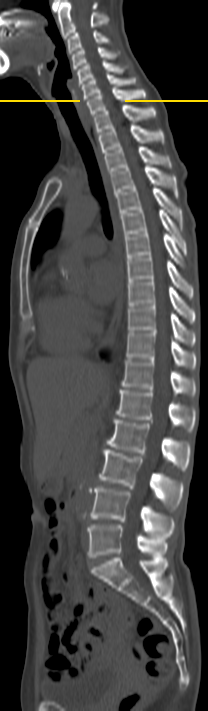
The yellow line on this side view shows where the following axial slice lies.
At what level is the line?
The line crosses the C7 vertebral body.
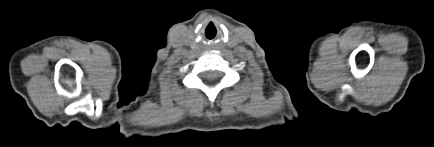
Transverse CT slice, soft-tissue window.
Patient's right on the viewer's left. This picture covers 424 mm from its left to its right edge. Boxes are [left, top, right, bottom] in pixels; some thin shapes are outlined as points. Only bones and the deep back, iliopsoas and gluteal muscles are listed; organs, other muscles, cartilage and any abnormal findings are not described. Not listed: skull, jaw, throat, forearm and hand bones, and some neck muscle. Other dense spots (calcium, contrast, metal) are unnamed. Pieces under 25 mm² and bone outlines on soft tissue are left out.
| Structure | Location |
|---|---|
| C7 vertebra | [184, 56, 244, 101] and [179, 65, 187, 72] |
| right clavicle | [95, 100, 102, 115] |
| left humerus | [349, 44, 373, 78] |
| right humerus | [54, 58, 82, 99] |
| left scapula | [344, 85, 353, 94] |
| right scapula | [65, 93, 95, 114] |
| left deep back muscles (part) | [219, 88, 244, 110] |
| right deep back muscles (part) | [174, 90, 203, 112] |